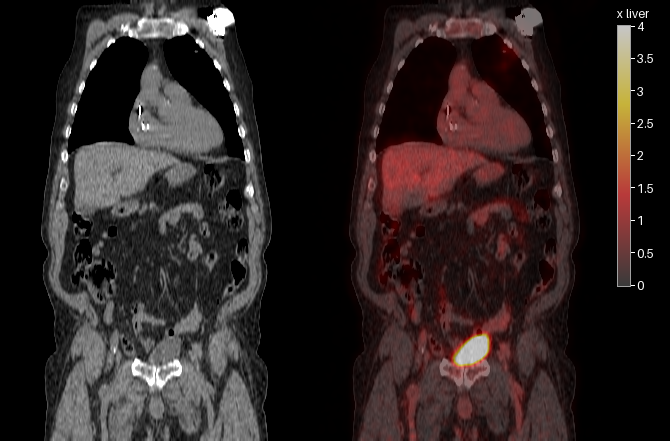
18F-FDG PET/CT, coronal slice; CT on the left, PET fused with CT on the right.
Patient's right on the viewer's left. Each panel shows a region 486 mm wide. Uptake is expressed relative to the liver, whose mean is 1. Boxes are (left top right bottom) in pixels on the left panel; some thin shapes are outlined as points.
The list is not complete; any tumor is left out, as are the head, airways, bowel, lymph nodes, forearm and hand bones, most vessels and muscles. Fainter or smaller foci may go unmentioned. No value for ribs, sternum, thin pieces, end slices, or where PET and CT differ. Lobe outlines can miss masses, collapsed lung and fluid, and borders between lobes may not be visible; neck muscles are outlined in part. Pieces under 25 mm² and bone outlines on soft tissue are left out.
The plane lies in the front part of the trunk.
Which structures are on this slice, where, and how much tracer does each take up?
The urinary bladder is at (149 338 179 365), peak above 4 times the liver's mean, the top of the scale. Gallbladder at (78 206 96 215). Liver (74 141 178 209): here 0.9 times the whole liver's mean. The right middle lobe is at (68 97 134 149), mean uptake 0.2 times the liver's. The left upper lobe is at outline 173,38 191,38 195,44 198,44 195,49 203,50 211,59 214,68 217,69 233,109 234,121 241,141 244,159 242,159 241,155 232,155 229,152 226,134 218,116 210,112 210,109 203,105 197,96 194,96 187,87 184,87 184,84 175,77 169,68 164,44 167,41 172,41, mean uptake 0.2 times the liver's. Right upper lobe (82 38 147 99): mean uptake 0.1 times the liver's. The pancreas is at (139 203 156 215). Stomach, (164 163 195 184) and (112 200 138 215), mean uptake 0.6 times the liver's. The myocardium is at (174 106 223 152), mean uptake 0.6 times the liver's. Right atrium (127 97 156 146): mean uptake 0.7 times the liver's. Left ventricle, (188 116 217 146), mean uptake 0.6 times the liver's. Right ventricle, (152 97 192 152), mean uptake 0.6 times the liver's. The aorta is at (141 66 167 115), mean uptake 0.8 times the liver's. Left external iliac or femoral artery at (192 344 202 359). Right iliac or femoral artery at (111 332 117 352). Left external iliac or femoral vein at (189 350 199 377). The right external iliac or femoral vein is at (115 350 121 365). Pulmonary artery, (163 81 187 99), mean uptake 0.7 times the liver's. Left iliopsoas (210 328 225 374): mean uptake 0.2 times the liver's. The right iliopsoas is at (82 332 106 384), mean uptake 0.2 times the liver's. Left pubic bone (156 360 181 387): mean uptake 0.5 times the liver's. Right pubic bone (132 360 154 387): mean uptake 0.6 times the liver's. Sternum: (136 19 174 37). The right ribs are at (108 38 114 46) and (90 59 95 68) and (79 81 84 93) and (71 103 76 115) and (66 128 70 137) and (62 150 66 162) and (60 178 66 190). Left ribs at (196 41 202 46) and (214 59 219 71) and (223 81 229 90) and (234 103 238 115) and (238 128 244 137) and (245 150 250 162) and (247 185 252 193).